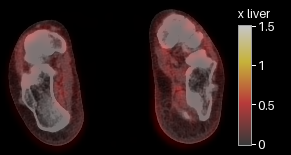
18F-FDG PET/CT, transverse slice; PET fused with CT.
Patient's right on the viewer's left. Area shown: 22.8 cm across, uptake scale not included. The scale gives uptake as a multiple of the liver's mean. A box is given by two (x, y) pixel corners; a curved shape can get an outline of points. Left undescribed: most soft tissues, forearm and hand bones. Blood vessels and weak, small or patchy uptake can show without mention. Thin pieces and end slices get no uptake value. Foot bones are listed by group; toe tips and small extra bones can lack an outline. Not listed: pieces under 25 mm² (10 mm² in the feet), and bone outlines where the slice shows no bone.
Ankle or foot level.
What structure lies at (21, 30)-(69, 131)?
Right tarsal bones, about 0.1 x liver.
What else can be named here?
Left tarsal bones: (157, 14)-(214, 120); about 0.1 x liver